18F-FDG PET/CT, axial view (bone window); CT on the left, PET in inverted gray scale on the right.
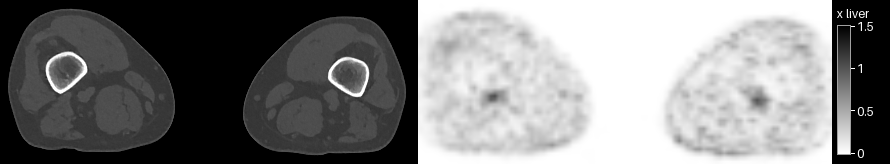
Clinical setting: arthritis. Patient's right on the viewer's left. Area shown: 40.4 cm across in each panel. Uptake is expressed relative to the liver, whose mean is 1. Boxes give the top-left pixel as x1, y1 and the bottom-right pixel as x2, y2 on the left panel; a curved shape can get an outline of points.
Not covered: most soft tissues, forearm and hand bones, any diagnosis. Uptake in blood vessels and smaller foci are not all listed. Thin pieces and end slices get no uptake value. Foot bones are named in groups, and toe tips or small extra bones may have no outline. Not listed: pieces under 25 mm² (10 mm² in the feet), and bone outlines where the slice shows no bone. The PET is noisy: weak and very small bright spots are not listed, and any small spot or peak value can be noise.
The slice passes through the thighs.
| Structure | Location | Uptake |
|---|---|---|
| left femur | x1=328 y1=55 x2=370 y2=97 | about 0.1 x liver |
| right femur | x1=45 y1=50 x2=87 y2=92 | about 0.2 x liver |